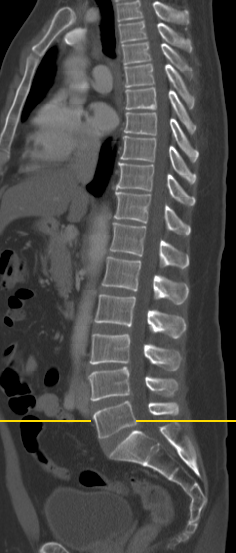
Sagittal CT along the spine; the yellow line, broken over the vertebra, marks the level of the next picture.
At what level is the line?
The line runs through the body of L5.
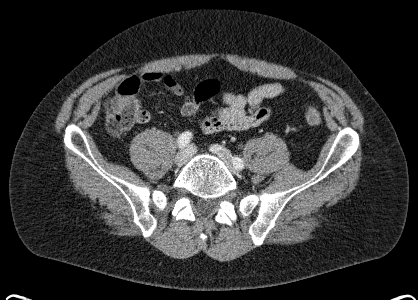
Transverse CT slice, soft-tissue window.
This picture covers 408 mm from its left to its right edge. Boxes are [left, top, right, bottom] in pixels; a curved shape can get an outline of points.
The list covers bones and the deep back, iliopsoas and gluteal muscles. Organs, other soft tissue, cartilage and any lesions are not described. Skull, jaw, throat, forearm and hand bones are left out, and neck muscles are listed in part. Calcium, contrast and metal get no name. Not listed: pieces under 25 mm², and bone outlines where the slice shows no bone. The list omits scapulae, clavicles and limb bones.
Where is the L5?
At [175, 155, 234, 197] and [177, 206, 193, 219] and [215, 211, 230, 224].
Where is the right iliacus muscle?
Outline 91,143 108,162 130,169 139,177 139,181 129,181 104,167 98,161.
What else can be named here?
Right psoas muscle: [131, 129, 174, 173]
Right paraspinal muscles: [157, 217, 197, 254]
Left paraspinal muscles: [211, 225, 247, 258]
Left psoas muscle: [243, 135, 287, 174]
Right pelvic bone: outline 72,123 79,126 91,153 106,171 124,182 147,189 148,211 156,220 150,236 143,236 126,197 64,144 64,132
Left iliacus muscle: outline 331,134 330,150 324,164 313,176 279,190 269,190 272,180 281,171 310,166
Left gluteus maximus: [275, 218, 319, 241]
Right gluteus maximus: [98, 214, 131, 233]
Right gluteus medius: outline 66,149 122,195 130,208 130,216 121,216 75,187 64,162
Sacrum: [238, 194, 257, 214] and [152, 191, 167, 208] and [223, 203, 233, 213] and [175, 200, 185, 208]
Left pelvic bone: outline 343,128 351,128 357,134 354,153 327,176 295,193 280,209 262,242 255,245 249,228 257,219 261,195 284,192 310,180 325,164 332,143
Left gluteus medius: outline 355,155 359,157 356,182 344,197 294,221 281,222 281,215 298,195 321,185